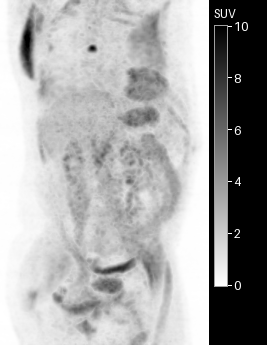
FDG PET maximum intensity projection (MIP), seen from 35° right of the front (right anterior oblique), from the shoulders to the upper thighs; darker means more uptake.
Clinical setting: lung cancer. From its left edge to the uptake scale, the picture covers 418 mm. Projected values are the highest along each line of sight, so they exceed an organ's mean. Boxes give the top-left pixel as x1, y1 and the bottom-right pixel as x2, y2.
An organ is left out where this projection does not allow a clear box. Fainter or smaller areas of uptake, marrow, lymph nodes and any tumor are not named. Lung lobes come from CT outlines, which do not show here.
Heart x1=90 y1=58 x2=172 y2=107: peak SUV 6.7 in this picture. Stomach, x1=104 y1=102 x2=165 y2=147, peak SUV 6.6 in this picture. Right kidney, x1=55 y1=131 x2=96 y2=192, peak SUV 5.4 in this picture. Left kidney, x1=109 y1=133 x2=151 y2=194, peak SUV 6.3 in this picture. The urinary bladder is at x1=87 y1=262 x2=131 y2=302, peak SUV 8.7 in this picture.
An area of increased uptake lies at the level of the chest, 15 cm right of the midline, covering x1=17 y1=4 x2=37 y2=80; peak above SUV 10, the top of the scale. There is a focus of increased uptake in the chest, right of the midline (peak SUV 9.7 in this picture), at x1=85 y1=43 x2=98 y2=53. Increased uptake over the left iliopsoas covers x1=136 y1=248 x2=160 y2=287 (peak SUV 6.4 in this picture). Increased uptake at the level of the chest, 16 cm left of the midline covers x1=126 y1=10 x2=166 y2=74 (peak SUV 5.9 in this picture). A focus of increased uptake lies in the lower neck, right of the midline, at x1=59 y1=0 x2=81 y2=16; peak SUV 4.7 in this picture. A focus of increased uptake lies in the chest, right of the midline, at x1=35 y1=12 x2=45 y2=35; peak SUV 4.7 in this picture.
Further areas of uptake project over the abdomen or pelvis at x1=61 y1=299 x2=104 y2=315, x1=91 y1=137 x2=112 y2=168, x1=144 y1=145 x2=168 y2=162, x1=80 y1=319 x2=95 y2=333, x1=122 y1=257 x2=136 y2=269 and x1=52 y1=293 x2=63 y2=303; highest among them: peak SUV 7.6 in this picture.